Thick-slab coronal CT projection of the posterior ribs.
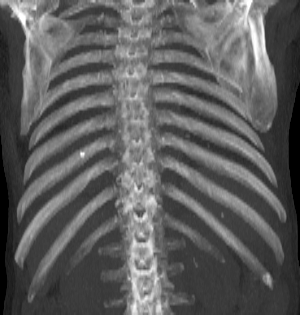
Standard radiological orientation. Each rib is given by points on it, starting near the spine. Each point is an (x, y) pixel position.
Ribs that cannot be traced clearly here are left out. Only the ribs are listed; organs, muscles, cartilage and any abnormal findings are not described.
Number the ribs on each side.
Right rib 2: (112, 4) (91, 5) (68, 12)
Left rib 2: (170, 3)
Right rib 3: (108, 21) (88, 20)
Left rib 3: (167, 21)
Right rib 4: (106, 39) (85, 38) (63, 51)
Left rib 4: (164, 37) (185, 39)
Right rib 5: (104, 55) (83, 58) (61, 67)
Left rib 5: (162, 55) (183, 57) (203, 65)
Right rib 6: (103, 77) (82, 80) (62, 89)
Left rib 6: (161, 76) (182, 78) (203, 85)
Right rib 7: (104, 98) (84, 103) (64, 112)
Left rib 7: (162, 94) (183, 98) (205, 108)
Right rib 8: (107, 120) (87, 127) (67, 138)
Left rib 8: (165, 115) (186, 122) (208, 132)
Right rib 9: (109, 141) (88, 150) (68, 165)
Left rib 9: (167, 138) (189, 148) (210, 160)
Right rib 10: (110, 162) (89, 174) (69, 193)
Left rib 10: (168, 161) (189, 174) (210, 188)
Right rib 11: (110, 192) (90, 207) (71, 229)
Left rib 11: (168, 190) (190, 203) (212, 221)
Right rib 12: (112, 224) (92, 238) (73, 260)
Left rib 12: (170, 221) (192, 234) (214, 250)